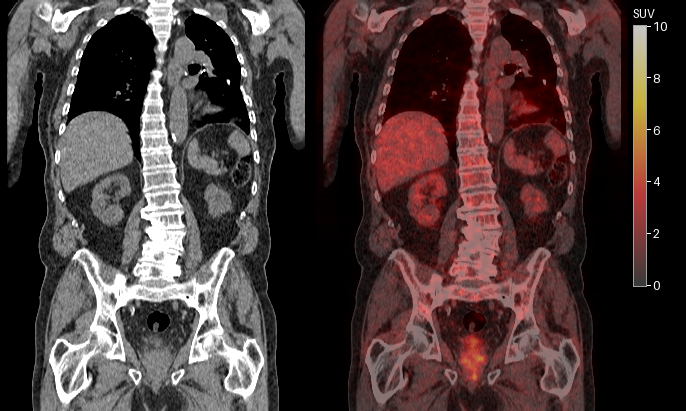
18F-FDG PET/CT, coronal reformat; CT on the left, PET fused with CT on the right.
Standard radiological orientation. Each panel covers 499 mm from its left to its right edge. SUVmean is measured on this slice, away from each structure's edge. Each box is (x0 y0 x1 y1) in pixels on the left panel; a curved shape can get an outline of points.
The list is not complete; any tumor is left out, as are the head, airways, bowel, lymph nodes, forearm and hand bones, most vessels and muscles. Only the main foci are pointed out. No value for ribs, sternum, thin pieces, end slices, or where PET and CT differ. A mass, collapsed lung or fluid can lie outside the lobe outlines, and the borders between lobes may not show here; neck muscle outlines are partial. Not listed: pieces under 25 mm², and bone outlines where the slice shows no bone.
The plane lies in the back part of the trunk.
The bladder is at (149 338 160 346). Left kidney, (204 182 231 217), mean SUV 2.1. Right kidney, (91 173 130 224), mean SUV 2.5. The liver is at (60 113 132 192), mean SUV 2.8. Lower lobe of the left lung at outline 200,79 218,86 219,93 215,98 218,101 221,101 223,96 228,96 232,92 232,98 229,102 234,105 236,112 232,115 227,112 225,105 214,102 206,89 196,87 and (211 114 226 121) and (242 122 248 132). Lower lobe of the right lung (68 66 151 159): mean SUV 0.8. Upper lobe of the left lung (185 15 248 123): mean SUV 0.7. Upper lobe of the right lung (80 15 154 70): mean SUV 0.6. The pancreas is at (218 167 224 172). Spleen, (188 139 217 174) and (228 131 249 155), mean SUV 2.2. Heart muscle at (204 103 215 112). Aorta (169 88 187 144) and (174 38 194 65): mean SUV 1.5. Portal or splenic vein at (212 152 217 157). The pulmonary artery is at (195 56 208 63). Left gluteus medius (226 259 259 333): mean SUV 1.0. The right gluteus medius is at (49 263 81 342), mean SUV 0.9. Left gluteus minimus, (216 293 236 333), mean SUV 1.1. Right gluteus minimus outline 84,283 91,287 93,293 93,305 95,306 93,318 85,329 63,339 63,336 76,326 77,319 86,309 82,290: mean SUV 1.2. Left psoas muscle, (185 203 199 265), mean SUV 1.1. Left iliopsoas muscle at (197 265 209 281). The right psoas muscle is at (122 199 142 262), mean SUV 1.1. The right iliopsoas muscle is at (102 266 114 282). The left iliac bone and acetabulum are at (188 248 234 363), mean SUV 1.3. The left ischiopubic ramus and ischium are at (171 370 182 384), mean SUV 0.7. The right iliac bone and acetabulum are at outline 80,248 84,248 91,253 95,259 97,273 106,285 112,285 117,276 118,296 121,305 116,308 114,318 120,334 121,344 123,345 123,359 107,357 106,353 110,348 110,343 102,335 92,333 90,327 96,312 94,289 88,281 82,265 74,258 72,260 74,253, mean SUV 1.4. Right ischiopubic ramus and ischium, (129 368 140 384), mean SUV 1.0. Sacrum (118 276 194 303): mean SUV 2.1. Left femur, (203 334 263 399), mean SUV 0.7. The right femur is at (49 330 111 404), mean SUV 0.7. Right humerus (37 0 52 22): mean SUV 0.7. Left scapula, (242 9 268 35), mean SUV 1.6. Right scapula, (51 8 80 33), mean SUV 1.4. Vertebrae (parts of 16 levels), (136 0 142 1) and (148 0 172 7) and (177 0 181 1) and (148 9 171 22) and (151 23 170 35) and (157 36 168 48) and (151 75 159 87) and (145 88 161 102) and (143 103 163 117) and (141 118 166 132) and (141 133 168 151) and (141 150 173 170) and (143 169 179 190) and (145 190 179 209) and (144 210 184 228) and (146 229 184 249) and (141 242 180 265) and (134 263 179 281), mean SUV 2.2. Right ribs: (115 8 128 14) and (96 19 105 25) and (82 34 90 42) and (76 49 81 59) and (71 68 76 76) and (66 84 73 95) and (62 103 68 115) and (59 124 64 134) and (55 150 59 162) and (59 191 62 200) and (72 220 76 226). Left ribs at (194 9 208 14) and (216 21 225 27) and (230 36 236 44) and (237 54 243 63) and (241 68 246 76) and (244 96 250 106) and (249 113 254 123) and (251 129 256 142) and (254 150 258 162) and (252 182 256 194) and (241 212 245 219).
On PET there is increased uptake at (153 338 167 361), in or next to the bladder (SUV up to 5.7 here).
There is also increased uptake at (145 358 159 371) and (156 373 160 380) (highest among them: SUV up to 5.8 here).